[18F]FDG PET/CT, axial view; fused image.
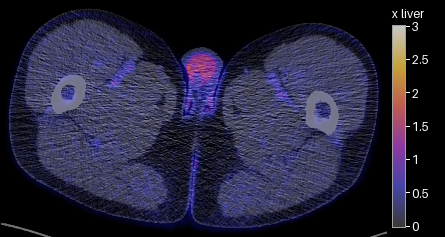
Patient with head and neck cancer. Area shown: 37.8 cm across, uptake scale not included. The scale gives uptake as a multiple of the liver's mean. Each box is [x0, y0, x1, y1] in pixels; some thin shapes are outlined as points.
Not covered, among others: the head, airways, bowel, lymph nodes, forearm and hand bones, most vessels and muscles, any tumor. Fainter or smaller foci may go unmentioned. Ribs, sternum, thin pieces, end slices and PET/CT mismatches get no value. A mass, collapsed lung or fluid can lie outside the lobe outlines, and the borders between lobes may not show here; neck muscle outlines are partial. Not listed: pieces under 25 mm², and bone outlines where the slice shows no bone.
Upper thighs.
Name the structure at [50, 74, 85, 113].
Right femur, mean uptake 0.3 times the liver's.
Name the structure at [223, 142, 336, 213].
Left gluteus maximus, mean uptake 0.2 times the liver's.
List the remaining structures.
Right gluteus maximus: [41, 126, 162, 205]; mean uptake 0.2 times the liver's
Left femur: [305, 90, 338, 134]; mean uptake 0.2 times the liver's